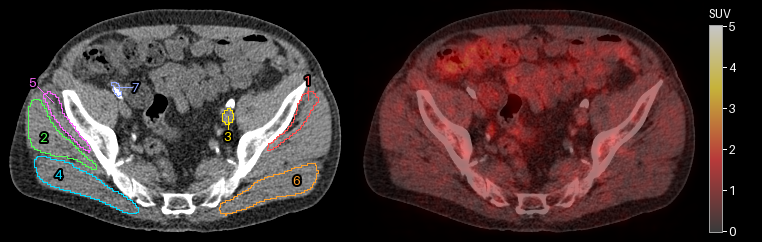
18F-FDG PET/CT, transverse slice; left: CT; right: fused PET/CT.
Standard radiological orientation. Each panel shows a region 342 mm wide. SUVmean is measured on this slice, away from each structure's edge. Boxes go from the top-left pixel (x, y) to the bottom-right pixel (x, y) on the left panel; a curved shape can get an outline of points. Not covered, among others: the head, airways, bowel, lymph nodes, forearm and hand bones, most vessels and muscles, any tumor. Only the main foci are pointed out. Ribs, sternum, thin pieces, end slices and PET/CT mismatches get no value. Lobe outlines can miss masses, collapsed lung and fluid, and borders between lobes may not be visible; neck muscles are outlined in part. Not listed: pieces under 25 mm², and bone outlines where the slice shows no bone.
Pelvic level.
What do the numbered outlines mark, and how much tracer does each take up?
1: left gluteus minimus, SUVmean about 0.6
2: right gluteus medius, SUVmean about 0.8
3: left iliac vein
4: right gluteus maximus, SUVmean about 0.6
5: right gluteus minimus, SUVmean about 0.8
6: left gluteus maximus, SUVmean about 0.6
7: right iliac artery
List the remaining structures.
Left iliac artery: (227, 99) to (233, 107)
Right iliac vein: (119, 100) to (130, 116)
Left gluteus medius: (257, 102) to (327, 172); SUVmean about 0.7
Left iliopsoas: (234, 74) to (300, 129); SUVmean about 0.8
Right iliopsoas: (57, 74) to (116, 124); SUVmean about 1.0
Left ilium: outline (306, 81) (308, 83) (288, 126) (260, 151) (253, 167) (239, 179) (233, 192) (226, 195) (226, 182) (237, 170) (240, 139) (265, 124) (287, 96); SUVmean about 1.1
Right ilium: outline (65, 90) (75, 92) (85, 111) (113, 131) (118, 147) (114, 158) (122, 162) (116, 167) (130, 182) (130, 189) (122, 190) (114, 183) (91, 145) (72, 126) (63, 101) (62, 92); SUVmean about 1.1
Sacrum: (162, 194) to (196, 213) and (132, 179) to (153, 206) and (203, 181) to (223, 207); SUVmean about 0.8